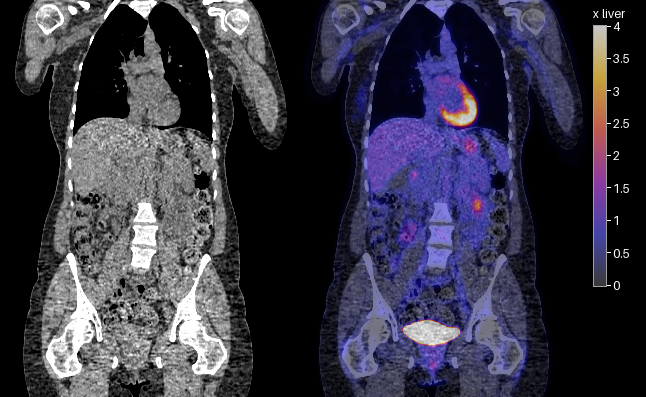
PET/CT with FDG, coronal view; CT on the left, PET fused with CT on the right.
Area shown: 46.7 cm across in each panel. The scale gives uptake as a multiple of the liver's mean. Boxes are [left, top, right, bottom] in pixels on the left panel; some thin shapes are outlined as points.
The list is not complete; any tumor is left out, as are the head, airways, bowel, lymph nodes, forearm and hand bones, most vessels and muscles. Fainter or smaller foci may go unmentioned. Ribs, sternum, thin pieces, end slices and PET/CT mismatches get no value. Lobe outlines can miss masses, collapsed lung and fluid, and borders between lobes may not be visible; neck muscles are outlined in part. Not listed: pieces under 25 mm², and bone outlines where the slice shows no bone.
The plane lies in the middle of the trunk.
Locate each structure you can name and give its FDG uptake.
[{"structure": "urinary bladder", "location": "[117, 325, 153, 339]", "uptake": "peak above 4 times the liver's mean, the top of the scale"}, {"structure": "gallbladder", "location": "[99, 180, 108, 189]"}, {"structure": "liver", "location": "[71, 119, 147, 198] and [154, 133, 165, 138]", "uptake": "here 1.0 times the whole liver's mean"}, {"structure": "left lower lobe", "location": "[172, 113, 211, 140]", "uptake": "mean uptake 0.2 times the liver's"}, {"structure": "right lower lobe", "location": "[73, 104, 128, 134]", "uptake": "mean uptake 0.2 times the liver's"}, {"structure": "right middle lobe", "location": "[76, 79, 126, 109]", "uptake": "mean uptake 0.2 times the liver's"}, {"structure": "left upper lobe", "location": "[149, 4, 211, 116]", "uptake": "mean uptake 0.2 times the liver's"}, {"structure": "right upper lobe", "location": "[80, 6, 145, 81]", "uptake": "mean uptake 0.2 times the liver's"}, {"structure": "pancreas", "location": "[163, 157, 175, 170] and [122, 171, 128, 187] and [184, 160, 187, 163]", "uptake": "mean uptake 0.9 times the liver's"}, {"structure": "spleen", "location": "[187, 133, 212, 172]", "uptake": "mean uptake 0.8 times the liver's"}, {"structure": "stomach", "location": "[154, 135, 185, 165]", "uptake": "mean uptake 1.3 times the liver's"}, {"structure": "myocardium", "location": "outline 168,94 174,95 179,101 179,106 181,107 179,118 174,124 154,124 149,119 149,110 157,119 163,120 170,119 175,113 175,105 166,96", "uptake": "peak above 4 times the liver's mean, the top of the scale"}, {"structure": "left atrium", "location": "[132, 75, 164, 109]", "uptake": "mean uptake 1.0 times the liver's"}, {"structure": "right atrium", "location": "[128, 95, 142, 115]", "uptake": "mean uptake 0.8 times the liver's"}, {"structure": "left ventricle", "location": "[151, 95, 174, 119]", "uptake": "mean uptake 1.8 times the liver's"}, {"structure": "aorta", "location": "[146, 155, 154, 200] and [144, 45, 159, 55]", "uptake": "mean uptake 0.9 times the liver's"}, {"structure": "left iliac artery", "location": "[160, 272, 164, 282]"}, {"structure": "right iliac artery", "location": "[109, 278, 118, 289]"}, {"structure": "left iliac vein", "location": "[149, 256, 158, 273] and [161, 286, 168, 302]"}, {"structure": "right iliac vein", "location": "[119, 252, 131, 274] and [107, 289, 113, 298]"}, {"structure": "inferior vena cava", "location": "[129, 158, 139, 197] and [127, 113, 140, 132]", "uptake": "mean uptake 0.8 times the liver's"}, {"structure": "pulmonary artery", "location": "[131, 57, 162, 72]", "uptake": "mean uptake 0.8 times the liver's"}, {"structure": "left gluteus maximus", "location": "[206, 384, 214, 396]"}, {"structure": "left gluteus medius", "location": "[200, 262, 226, 333]", "uptake": "mean uptake 0.2 times the liver's"}, {"structure": "right gluteus medius", "location": "[41, 259, 68, 339]", "uptake": "mean uptake 0.2 times the liver's"}, {"structure": "left gluteus minimus", "location": "outline 198,287 202,290 203,308 214,334 208,332 205,322 198,314 196,300 194,299", "uptake": "mean uptake 0.3 times the liver's"}, {"structure": "right gluteus minimus", "location": "outline 69,280 72,280 75,286 75,308 62,325 58,334 54,336 55,331 59,329 62,323 62,316 69,299", "uptake": "mean uptake 0.3 times the liver's"}, {"structure": "left iliopsoas", "location": "[159, 236, 197, 302]", "uptake": "mean uptake 0.3 times the liver's"}, {"structure": "right iliopsoas", "location": "outline 125,227 128,229 128,238 122,264 118,270 118,277 104,294 99,305 94,308 80,285 77,267 91,280 96,281 104,256", "uptake": "mean uptake 0.3 times the liver's"}, {"structure": "left ilium and acetabulum", "location": "outline 204,255 209,256 209,261 199,275 195,286 195,295 193,296 195,312 199,316 198,323 187,321 181,326 179,323 177,324 172,342 169,338 177,306 192,288", "uptake": "mean uptake 0.4 times the liver's"}, {"structure": "left inferior pubic (ischiopubic) ramus", "location": "[154, 356, 161, 368]"}, {"structure": "right ilium and acetabulum", "location": "outline 69,252 75,261 79,285 99,319 100,340 96,339 96,330 92,324 86,321 73,320 72,313 76,311 77,296 76,283 66,258", "uptake": "mean uptake 0.4 times the liver's"}, {"structure": "right inferior pubic (ischiopubic) ramus", "location": "[112, 356, 118, 368]"}, {"structure": "left clavicle", "location": "[203, 0, 226, 5]"}, {"structure": "right clavicle", "location": "[79, 1, 88, 9]"}, {"structure": "left femur", "location": "[179, 321, 226, 374]", "uptake": "mean uptake 0.3 times the liver's"}, {"structure": "right femur", "location": "[46, 319, 92, 377]", "uptake": "mean uptake 0.3 times the liver's"}, {"structure": "left humerus", "location": "[224, 7, 248, 34]", "uptake": "mean uptake 0.1 times the liver's"}, {"structure": "right humerus", "location": "[36, 3, 62, 34]", "uptake": "mean uptake 0.2 times the liver's"}, {"structure": "left scapula", "location": "[208, 4, 226, 30] and [227, 0, 241, 6]", "uptake": "mean uptake 0.3 times the liver's"}, {"structure": "right scapula", "location": "[68, 6, 75, 14]"}, {"structure": "vertebrae (parts of five levels)", "location": "[132, 0, 151, 6] and [135, 7, 148, 15] and [135, 204, 154, 220] and [133, 226, 156, 245] and [131, 248, 154, 267]", "uptake": "mean uptake 0.8 times the liver's"}, {"structure": "right ribs", "location": "[104, 0, 120, 18] and [90, 35, 93, 43] and [79, 63, 82, 69] and [74, 82, 77, 90] and [73, 105, 75, 113] and [71, 120, 73, 128] and [68, 138, 71, 147] and [68, 160, 70, 167] and [69, 182, 72, 191]"}, {"structure": "left ribs", "location": "[151, 1, 154, 6] and [192, 25, 197, 33] and [205, 51, 207, 58] and [208, 70, 211, 78] and [210, 94, 214, 102] and [212, 114, 214, 121] and [212, 130, 214, 140] and [212, 148, 214, 157] and [212, 171, 215, 181] and [213, 192, 215, 198]"}]
On PET there is increased uptake at [106, 319, 163, 345], in or next to the urinary bladder (peak above 4 times the liver's mean, the top of the scale). The bladder's uptake reaches beyond its CT outline.
There is also increased uptake at [178, 201, 184, 210] (peak uptake 2.9 times the liver's mean), outside the named organs.